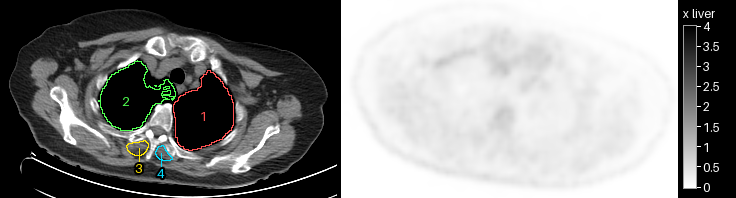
[18F]FDG PET/CT, axial slice; left: CT; right: PET, darker meaning more uptake.
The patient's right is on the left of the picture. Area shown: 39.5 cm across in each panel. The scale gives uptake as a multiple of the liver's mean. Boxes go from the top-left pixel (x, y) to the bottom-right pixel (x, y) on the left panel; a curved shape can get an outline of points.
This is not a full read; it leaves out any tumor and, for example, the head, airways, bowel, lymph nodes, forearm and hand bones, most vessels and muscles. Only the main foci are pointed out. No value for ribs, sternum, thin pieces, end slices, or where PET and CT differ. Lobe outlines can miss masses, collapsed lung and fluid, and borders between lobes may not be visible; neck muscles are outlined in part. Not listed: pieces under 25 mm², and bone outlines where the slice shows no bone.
Thoracic level.
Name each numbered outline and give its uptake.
1: left upper lobe, mean uptake 0.2 times the liver's
2: right upper lobe, mean uptake 0.2 times the liver's
3: right deep back muscles, mean uptake 0.4 times the liver's
4: left deep back muscles
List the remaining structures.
Left clavicle: (190, 45) to (207, 61)
Right clavicle: (144, 37) to (165, 55); mean uptake 0.5 times the liver's
Left scapula: outline (275, 124) (279, 126) (278, 132) (269, 136) (263, 146) (250, 157) (248, 169) (234, 171) (234, 166) (229, 164) (233, 165) (233, 160) (210, 163) (217, 156) (233, 152) (244, 153) (254, 148) (266, 128)
Right scapula: outline (55, 86) (65, 89) (79, 119) (104, 136) (108, 145) (80, 124) (69, 126) (74, 143) (64, 138) (59, 123) (61, 107) (50, 96) (51, 89); mean uptake 0.5 times the liver's
Sternum: (184, 37) to (201, 50)
Vertebrae (parts of two levels): (150, 105) to (172, 131) and (146, 130) to (152, 136) and (130, 134) to (144, 141) and (146, 135) to (165, 158) and (159, 135) to (165, 138) and (166, 145) to (174, 154); mean uptake 0.7 times the liver's
Right ribs: (118, 51) to (140, 68) and (97, 78) to (105, 88) and (91, 100) to (98, 112) and outline (99, 123) (127, 132) (139, 130) (146, 124) (148, 126) (140, 133) (128, 134) (126, 137) (123, 137) (105, 130)
Left ribs: (208, 50) to (226, 83) and (235, 103) to (241, 120) and (221, 131) to (234, 145) and outline (169, 132) (174, 143) (181, 150) (199, 157) (189, 158) (177, 155) (169, 143)